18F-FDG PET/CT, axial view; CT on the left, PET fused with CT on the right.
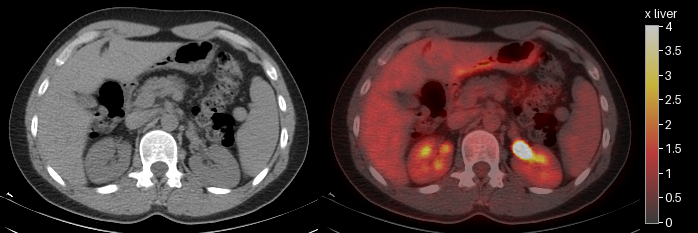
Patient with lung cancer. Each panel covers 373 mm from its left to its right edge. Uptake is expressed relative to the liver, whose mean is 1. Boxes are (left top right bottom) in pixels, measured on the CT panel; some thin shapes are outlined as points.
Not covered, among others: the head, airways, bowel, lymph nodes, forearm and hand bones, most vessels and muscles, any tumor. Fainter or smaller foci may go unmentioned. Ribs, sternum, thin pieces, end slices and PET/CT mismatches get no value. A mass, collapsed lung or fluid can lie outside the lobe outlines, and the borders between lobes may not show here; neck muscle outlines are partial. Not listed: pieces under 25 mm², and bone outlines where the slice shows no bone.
The slice passes through the abdomen.
[{"structure": "gallbladder", "location": "(76 94 95 107)"}, {"structure": "left kidney", "location": "(188 145 239 185)", "uptake": "mean uptake 1.4 times the liver's"}, {"structure": "right kidney", "location": "(85 138 130 183)", "uptake": "mean uptake 1.6 times the liver's"}, {"structure": "liver", "location": "outline 113,38 132,42 180,44 129,82 105,78 94,92 74,93 76,102 90,113 91,121 81,154 86,181 81,185 73,184 55,170 42,152 39,139 42,100 51,81 73,54 94,42 100,43 99,52 103,53", "uptake": "mean uptake on this slice 1.0 times the whole liver's mean"}, {"structure": "pancreas", "location": "(139 76 184 96)", "uptake": "mean uptake 0.6 times the liver's"}, {"structure": "spleen", "location": "(237 76 278 175)", "uptake": "mean uptake 0.7 times the liver's"}, {"structure": "stomach", "location": "(155 42 214 71)", "uptake": "mean uptake 0.7 times the liver's"}, {"structure": "aorta", "location": "(160 113 179 130)", "uptake": "mean uptake 0.8 times the liver's"}, {"structure": "inferior vena cava", "location": "(124 109 150 129)", "uptake": "mean uptake 0.9 times the liver's"}, {"structure": "portal and splenic vein", "location": "(137 95 154 106)"}, {"structure": "left deep back muscles", "location": "(164 182 229 213)", "uptake": "mean uptake 0.3 times the liver's"}, {"structure": "right deep back muscles", "location": "(85 185 153 212)", "uptake": "mean uptake 0.3 times the liver's"}, {"structure": "right psoas", "location": "(134 157 138 165)"}, {"structure": "vertebrae (parts of two levels)", "location": "(129 131 181 186) and (146 181 151 185)", "uptake": "mean uptake 0.8 times the liver's"}, {"structure": "right ribs", "location": "(39 79 47 93) and (31 116 36 134) and (48 167 62 184) and (96 185 116 192)"}, {"structure": "left ribs", "location": "(268 69 276 78) and (279 96 285 110) and (281 129 286 146) and (253 168 267 184) and (208 188 230 193)"}]
On PET there is increased uptake at (190 140 223 162), in or next to the left kidney (peak over 4 x liver, where the scale ends). On PET there is increased uptake at (98 145 108 156), (114 160 118 168) and (120 146 126 151), in or next to the right kidney (brightest of these: peak uptake 3.1 times the liver's mean).